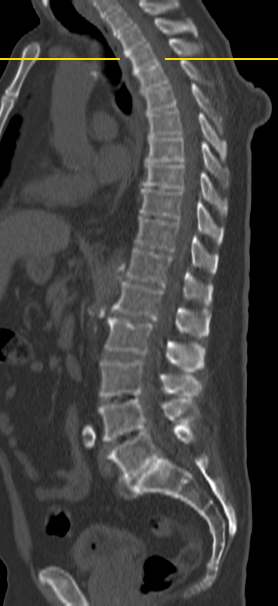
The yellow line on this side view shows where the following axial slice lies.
The slice is at T4.
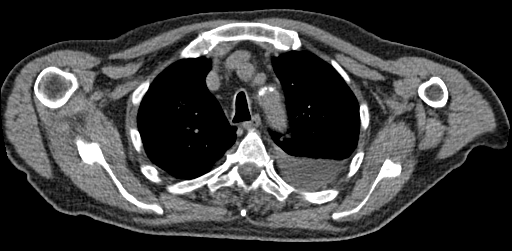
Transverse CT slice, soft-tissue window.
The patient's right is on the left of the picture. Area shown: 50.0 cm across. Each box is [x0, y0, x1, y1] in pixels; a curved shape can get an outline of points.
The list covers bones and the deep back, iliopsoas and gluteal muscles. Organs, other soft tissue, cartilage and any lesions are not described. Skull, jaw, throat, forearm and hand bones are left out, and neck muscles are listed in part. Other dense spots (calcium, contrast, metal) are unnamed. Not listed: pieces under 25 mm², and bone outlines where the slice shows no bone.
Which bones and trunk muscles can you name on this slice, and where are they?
Labeled structures:
T4: [234, 132, 268, 164]
Part of T5: outline 261,172 267,176 270,182 283,191 284,198 278,198 261,185 253,186 and [209, 167, 241, 190]
Left rib 1: [291, 32, 299, 49]
Left rib 2: [332, 61, 348, 80]
Left rib 3: [359, 104, 367, 127]
Left rib 4: [348, 153, 362, 176]
Left rib 5: [303, 190, 335, 202] and [268, 162, 291, 192]
Right rib 1: [180, 40, 198, 58]
Right rib 2: [133, 84, 147, 104]
Right rib 3: [132, 130, 140, 150]
Right rib 4: [143, 166, 160, 180]
Right rib 5: outline 229,158 231,161 202,185 180,192 169,189 181,182 214,171 225,164
Sternum: [213, 23, 277, 43]
Left humerus: [418, 76, 447, 106]
Right humerus: [34, 66, 78, 108]
Left scapula: outline 388,157 399,163 398,174 380,179 356,211 334,217 335,212 352,209 364,199
Right scapula: outline 78,137 97,143 111,172 129,194 142,203 156,204 161,210 158,212 129,202 101,164 91,164 82,158 76,141
Left paraspinal muscles: [249, 192, 282, 217]
Right paraspinal muscles: [206, 187, 240, 212]